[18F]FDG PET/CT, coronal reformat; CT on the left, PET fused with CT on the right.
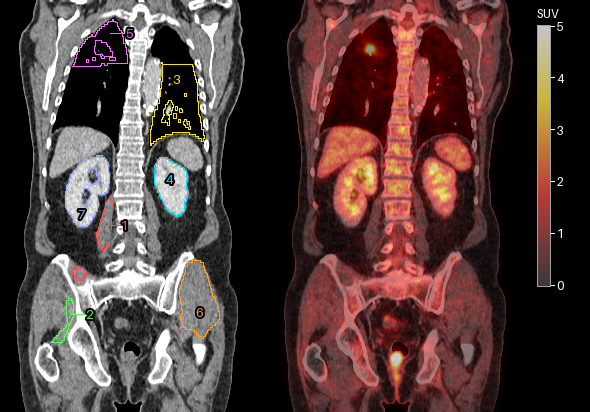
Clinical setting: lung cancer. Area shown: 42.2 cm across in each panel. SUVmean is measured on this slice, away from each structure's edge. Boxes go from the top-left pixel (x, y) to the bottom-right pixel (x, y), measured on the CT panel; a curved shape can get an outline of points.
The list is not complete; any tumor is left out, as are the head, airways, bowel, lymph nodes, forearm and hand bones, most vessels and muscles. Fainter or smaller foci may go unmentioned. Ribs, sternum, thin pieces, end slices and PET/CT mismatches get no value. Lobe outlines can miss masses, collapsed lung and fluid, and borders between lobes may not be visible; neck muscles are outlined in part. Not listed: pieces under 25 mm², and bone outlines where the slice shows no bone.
The plane lies in the back part of the trunk.
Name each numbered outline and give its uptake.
1: right psoas and iliacus, SUVmean 0.7
2: right gluteus minimus
3: left lower lobe, SUVmean 0.8, well below the liver
4: left kidney, SUVmean 2.5, above the liver
5: right upper lobe, SUVmean 0.9, below the liver
6: left gluteus medius, SUVmean 0.8
7: right kidney, SUVmean 2.4, similar to the liver
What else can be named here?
Liver: (49, 127) to (109, 177); SUVmean 2.1
Right lower lobe: (52, 64) to (127, 143); SUVmean 0.8, well below the liver
Left upper lobe: (152, 26) to (192, 63); SUVmean 0.9, below the liver
Spleen: (166, 137) to (203, 169); SUVmean 2.1, similar to the liver
Aorta: (142, 58) to (161, 111); SUVmean 1.3, below the liver
Left deep back muscles: (147, 0) to (161, 12); SUVmean 1.6
Right deep back muscles: (118, 0) to (134, 8); SUVmean 1.2
Left gluteus maximus: outline (219, 320) (222, 345) (217, 370) (210, 386) (206, 411) (194, 411) (189, 402) (190, 395) (201, 383) (201, 380) (204, 379) (215, 357) (215, 350) (210, 339) (213, 326); SUVmean 0.5
Right gluteus maximus: (49, 399) to (53, 409)
Right gluteus medius: (32, 264) to (64, 345); SUVmean 0.9
Left psoas: (145, 189) to (159, 254); SUVmean 0.6
Left ilium: outline (188, 251) (190, 251) (192, 257) (187, 260) (180, 275) (175, 290) (174, 310) (172, 314) (168, 314) (164, 310) (159, 310) (166, 277) (175, 269) (181, 255); SUVmean 1.5
Left hip bone: (148, 330) to (170, 383); SUVmean 1.0
Right ilium, acetabulum and ischium: outline (57, 255) (66, 255) (72, 280) (76, 285) (83, 285) (86, 281) (89, 285) (90, 299) (95, 308) (88, 313) (84, 321) (97, 346) (99, 362) (104, 372) (109, 375) (109, 385) (96, 383) (86, 372) (84, 358) (76, 353) (68, 342) (68, 333) (77, 321) (76, 298) (60, 266) (51, 261); SUVmean 1.2
Sacrum: (90, 275) to (164, 306); SUVmean 1.5
Left clavicle: (188, 0) to (212, 8); SUVmean 0.6
Right clavicle: (70, 0) to (85, 5)
Left femur: (193, 343) to (204, 362)
Right femur: (35, 343) to (58, 383); SUVmean 0.3
Left scapula: outline (194, 15) (197, 15) (198, 21) (202, 24) (211, 24) (212, 22) (217, 24) (212, 36) (213, 48) (210, 72) (214, 86) (214, 98) (211, 108) (209, 103) (213, 98) (213, 88) (210, 81) (209, 66) (212, 45) (210, 37) (203, 31) (200, 24) (195, 20) and (213, 0) to (230, 6); SUVmean 1.3
Right scapula: outline (76, 9) (78, 14) (75, 20) (68, 23) (58, 37) (56, 61) (48, 92) (47, 108) (45, 109) (43, 108) (43, 96) (46, 75) (55, 57) (55, 45) (59, 31) (58, 19) (70, 19); SUVmean 1.7
Vertebrae (parts of 18 levels): (138, 0) to (143, 1) and (132, 4) to (148, 12) and (117, 9) to (135, 20) and (144, 13) to (164, 23) and (128, 26) to (148, 42) and (130, 43) to (146, 55) and (129, 56) to (144, 68) and (129, 69) to (141, 81) and (126, 82) to (139, 95) and (124, 97) to (139, 109) and (120, 110) to (141, 123) and (120, 125) to (141, 139) and (117, 142) to (142, 156) and (116, 159) to (143, 175) and (113, 180) to (142, 196) and (116, 200) to (141, 218) and (135, 221) to (144, 231) and (116, 223) to (123, 233) and (113, 243) to (123, 252) and (138, 243) to (145, 254) and (105, 260) to (122, 271) and (137, 262) to (153, 274) and (120, 270) to (137, 274); SUVmean 2.3
Right ribs: (102, 11) to (117, 16) and (123, 26) to (128, 35) and (81, 30) to (89, 38) and (70, 47) to (76, 55) and (63, 66) to (68, 76) and (59, 82) to (64, 91) and (55, 97) to (61, 106) and (51, 114) to (54, 124) and (46, 139) to (50, 149) and (42, 167) to (45, 175) and (45, 202) to (48, 207)
Left ribs: (166, 17) to (177, 25) and (149, 28) to (153, 36) and (187, 39) to (193, 50) and (148, 39) to (151, 46) and (195, 60) to (200, 70) and (198, 79) to (203, 87) and (199, 92) to (204, 100) and (201, 105) to (204, 113) and (204, 120) to (207, 130) and (204, 140) to (207, 151) and (207, 165) to (210, 175) and (206, 197) to (209, 203)
Increased uptake in or close to the left kidney lies at (163, 167) to (167, 171) and (174, 195) to (176, 198); highest among them: peak SUV 4.5 in this picture. On PET there is increased uptake at (97, 167) to (101, 175) and (99, 180) to (102, 183), in or next to the right kidney (brightest of these: peak SUV 4.7 in this picture).
Focal uptake in the right lung field, in or next to the right upper lobe, at (97, 45) to (106, 53): peak above SUV 5, the top of the scale.
There is also increased uptake at (123, 354) to (132, 366) (peak above SUV 5, the top of the scale), outside the named organs.